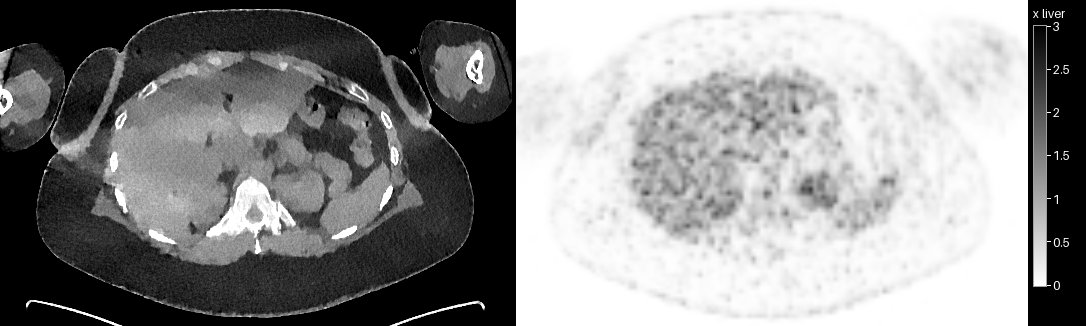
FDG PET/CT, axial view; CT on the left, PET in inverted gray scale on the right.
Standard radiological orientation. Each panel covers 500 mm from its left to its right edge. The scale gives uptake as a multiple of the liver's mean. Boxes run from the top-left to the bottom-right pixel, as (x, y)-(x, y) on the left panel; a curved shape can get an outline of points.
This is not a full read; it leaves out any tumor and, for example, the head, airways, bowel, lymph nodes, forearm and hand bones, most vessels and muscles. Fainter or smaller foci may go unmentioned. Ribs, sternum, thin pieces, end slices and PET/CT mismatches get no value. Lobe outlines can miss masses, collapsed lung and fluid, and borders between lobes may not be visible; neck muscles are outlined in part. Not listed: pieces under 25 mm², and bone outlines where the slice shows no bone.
Abdominal level.
Structures:
- Left adrenal gland: (278, 160)-(284, 165)
- Right adrenal gland: (226, 166)-(232, 170)
- Left kidney: (276, 171)-(326, 211); mean uptake 1.3 times the liver's
- Right kidney: (186, 180)-(226, 222); mean uptake 1.2 times the liver's
- Liver: (118, 73)-(309, 238); here 1.0 times the whole liver's mean
- Pancreas: (316, 154)-(350, 191) and (279, 131)-(309, 162); mean uptake 0.4 times the liver's
- Spleen: (324, 168)-(389, 230); mean uptake 0.8 times the liver's
- Stomach: (295, 93)-(324, 125); mean uptake 0.5 times the liver's
- Aorta: (250, 159)-(272, 175); mean uptake 0.6 times the liver's
- Inferior vena cava: (221, 145)-(246, 167); mean uptake 1.0 times the liver's
- Portal and splenic vein: (244, 126)-(251, 132)
- Left deep back muscles: (263, 229)-(320, 254); mean uptake 0.2 times the liver's
- Right deep back muscles: (188, 234)-(253, 260); mean uptake 0.2 times the liver's
- Left humerus: (467, 48)-(484, 82); mean uptake 0.2 times the liver's
- Right humerus: (0, 85)-(11, 112)
- Vertebra: (227, 179)-(281, 236); mean uptake 0.7 times the liver's
- Right ribs: (140, 81)-(156, 96) and (115, 112)-(125, 128) and (111, 152)-(116, 171) and (115, 189)-(126, 213) and (207, 210)-(232, 236) and (149, 231)-(174, 243)
- Left ribs: (349, 84)-(368, 100) and (381, 112)-(391, 128) and (391, 147)-(397, 163) and (380, 186)-(391, 209) and (277, 204)-(294, 225) and (332, 226)-(356, 239)